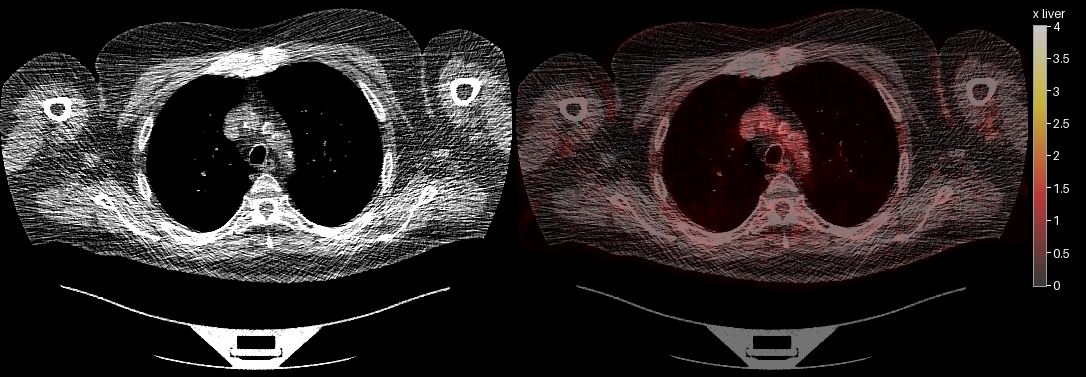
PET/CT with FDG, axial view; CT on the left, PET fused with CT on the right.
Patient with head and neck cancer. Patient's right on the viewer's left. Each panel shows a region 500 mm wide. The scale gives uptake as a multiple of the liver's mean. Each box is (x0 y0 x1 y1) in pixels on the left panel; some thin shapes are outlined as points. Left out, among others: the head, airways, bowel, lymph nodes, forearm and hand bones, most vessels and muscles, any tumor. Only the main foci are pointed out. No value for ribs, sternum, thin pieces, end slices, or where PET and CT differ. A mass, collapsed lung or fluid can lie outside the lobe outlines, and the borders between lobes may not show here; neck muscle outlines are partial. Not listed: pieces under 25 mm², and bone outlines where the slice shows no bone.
Thoracic level.
Anatomy and uptake:
Left lower lobe: (290 193 360 226); mean uptake 0.2 times the liver's
Right lower lobe: (196 219 226 230)
Left upper lobe: (259 65 380 206); mean uptake 0.1 times the liver's
Right upper lobe: (147 78 254 227); mean uptake 0.2 times the liver's
Left deep back muscles: (272 226 307 248); mean uptake 0.4 times the liver's
Right deep back muscles: (229 226 264 251); mean uptake 0.4 times the liver's
Left humerus: (449 78 480 105); mean uptake 0.2 times the liver's
Right humerus: (42 97 71 121); mean uptake 0.2 times the liver's
Left scapula: outline 425,186 434,188 437,191 435,196 426,204 419,206 401,230 387,240 379,240 380,236 393,234 400,229; mean uptake 0.5 times the liver's
Right scapula: outline 99,193 105,193 121,214 139,230 158,236 158,239 130,230 113,210 104,208 94,201
Sternum: (238 49 275 76)
Vertebrae (parts of two levels): (253 174 280 191) and outline 270,197 299,228 297,230 283,222 255,222 237,233 235,227 254,209 252,202; mean uptake 0.4 times the liver's
Right ribs: (139 117 152 148) and (139 173 150 199) and outline 246,197 250,201 249,208 233,231 209,242 189,243 173,237 163,227 164,221 197,234 215,231 235,215
Left ribs: (360 83 383 118) and (381 152 391 189) and outline 283,195 304,218 330,229 344,227 368,213 372,215 352,234 332,238 302,229 282,207